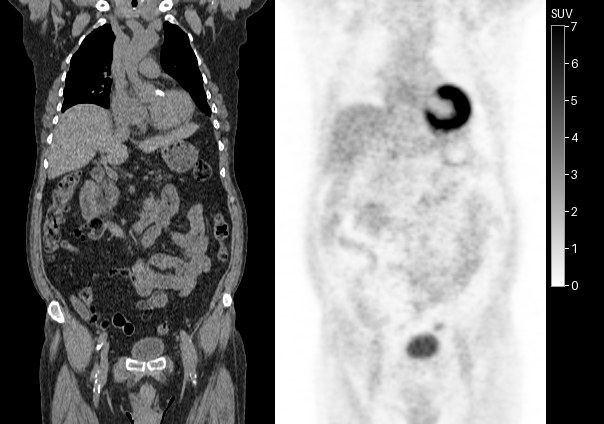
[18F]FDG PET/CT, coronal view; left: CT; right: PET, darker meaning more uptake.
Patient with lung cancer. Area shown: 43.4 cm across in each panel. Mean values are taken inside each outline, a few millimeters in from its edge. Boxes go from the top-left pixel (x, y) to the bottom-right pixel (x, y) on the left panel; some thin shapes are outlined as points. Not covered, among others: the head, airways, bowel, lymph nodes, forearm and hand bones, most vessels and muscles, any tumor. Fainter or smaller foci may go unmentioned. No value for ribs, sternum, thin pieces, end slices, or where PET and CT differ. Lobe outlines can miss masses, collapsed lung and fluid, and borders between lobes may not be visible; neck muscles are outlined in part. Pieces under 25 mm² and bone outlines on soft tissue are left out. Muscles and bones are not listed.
The plane lies in the middle of the trunk.
Urinary bladder, (131, 338) to (163, 359), peak SUV 5.3 in this picture. The liver is at (48, 103) to (127, 179) and outline (191, 124) (194, 124) (195, 128) (192, 134) (185, 138) (165, 143) (149, 153) (145, 153) (138, 147) (140, 143) (144, 143) (151, 137) (170, 135) (187, 128), SUVmean about 2.1. Right lower lobe at (84, 99) to (108, 108). Right middle lobe (62, 79) to (110, 110): SUVmean about 0.5. The left upper lobe is at (161, 23) to (209, 115), SUVmean about 0.4. Right upper lobe, (65, 24) to (113, 82), SUVmean about 0.4. The pancreas is at (98, 180) to (118, 213) and (151, 171) to (170, 187), SUVmean about 1.2. Stomach, (161, 139) to (197, 173), SUVmean about 1.2. Left thyroid lobe: (135, 8) to (147, 16). Right thyroid lobe at (120, 6) to (134, 16). Myocardium, outline (170, 86) (182, 88) (191, 96) (193, 103) (191, 117) (179, 127) (152, 127) (148, 121) (148, 111) (161, 124) (177, 122) (187, 112) (187, 103) (182, 95) (179, 93) (164, 93) (164, 88) (169, 88), over SUV 7, where the scale ends. Right atrium (112, 86) to (144, 125): SUVmean about 1.9. The left ventricle is at (147, 92) to (186, 123), SUVmean about 4.3. Aorta (124, 32) to (156, 95): SUVmean about 1.7. Left external iliac or femoral artery, (180, 330) to (196, 363), SUVmean about 1.5. Right external iliac or femoral artery: (96, 332) to (106, 348). The right femoral artery is at (91, 364) to (98, 376). Left external iliac or femoral vein at (180, 343) to (189, 369). The right external iliac or femoral vein is at (99, 341) to (108, 376), SUVmean about 1.5. Inferior vena cava (114, 122) to (128, 142): SUVmean about 1.8. Portal and splenic vein at outline (99, 152) (106, 158) (106, 166) (109, 167) (114, 173) (116, 173) (116, 181) (114, 179) (110, 179) (104, 168) (101, 154) and (143, 176) to (147, 181). The pulmonary artery is at (138, 56) to (158, 76), SUVmean about 1.6.